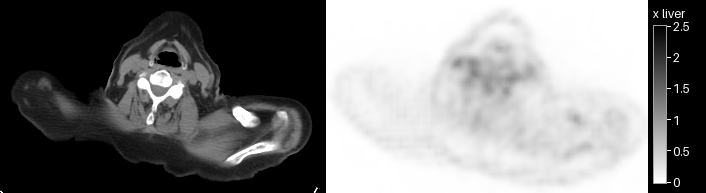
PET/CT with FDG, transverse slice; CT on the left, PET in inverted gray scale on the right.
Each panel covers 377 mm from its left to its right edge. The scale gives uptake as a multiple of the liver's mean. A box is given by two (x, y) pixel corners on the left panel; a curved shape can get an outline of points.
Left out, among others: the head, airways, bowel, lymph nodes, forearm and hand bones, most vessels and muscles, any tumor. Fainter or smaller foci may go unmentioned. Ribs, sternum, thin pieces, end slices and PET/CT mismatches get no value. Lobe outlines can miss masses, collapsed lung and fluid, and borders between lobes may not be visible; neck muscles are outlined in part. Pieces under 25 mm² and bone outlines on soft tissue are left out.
The slice passes through the middle of the neck.
[{"structure": "left clavicle", "location": "(234, 108)-(258, 127)"}, {"structure": "left scapula", "location": "(230, 140)-(279, 161) and (273, 112)-(288, 132)"}, {"structure": "cervical vertebrae (parts of three levels)", "location": "(150, 70)-(171, 86) and (138, 78)-(156, 97) and (152, 85)-(182, 104) and (168, 85)-(180, 92) and (150, 103)-(156, 114) and (146, 115)-(153, 123)"}]